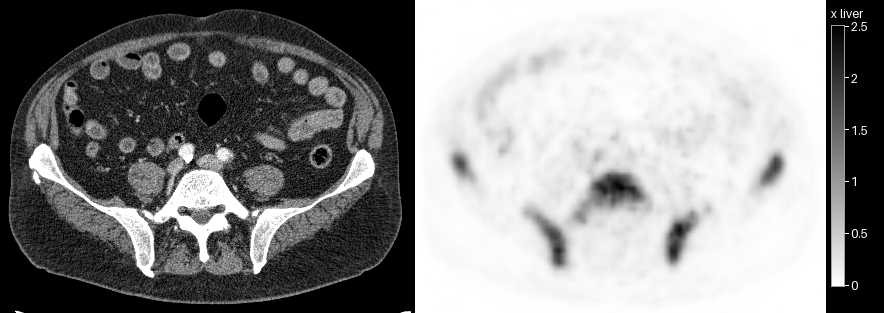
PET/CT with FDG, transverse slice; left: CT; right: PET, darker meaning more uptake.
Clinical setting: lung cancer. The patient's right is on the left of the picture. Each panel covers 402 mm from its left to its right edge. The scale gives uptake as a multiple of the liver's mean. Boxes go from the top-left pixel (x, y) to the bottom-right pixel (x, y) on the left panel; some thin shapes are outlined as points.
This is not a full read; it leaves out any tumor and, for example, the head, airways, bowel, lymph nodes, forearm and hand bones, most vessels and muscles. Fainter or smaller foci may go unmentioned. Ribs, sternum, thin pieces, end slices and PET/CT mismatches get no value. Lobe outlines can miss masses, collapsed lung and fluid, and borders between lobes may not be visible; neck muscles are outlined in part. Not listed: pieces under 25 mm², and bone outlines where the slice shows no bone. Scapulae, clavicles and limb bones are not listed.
Pelvic level.
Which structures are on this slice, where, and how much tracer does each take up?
[{"structure": "left iliac artery", "location": "(217, 148) to (233, 161)"}, {"structure": "right iliac artery", "location": "(179, 144) to (193, 161)"}, {"structure": "left iliac vein", "location": "(197, 154) to (224, 172)", "uptake": "mean uptake 0.3 times the liver's"}, {"structure": "right iliac vein", "location": "(167, 159) to (182, 175)"}, {"structure": "left deep back muscles", "location": "(211, 237) to (246, 273)", "uptake": "mean uptake 0.1 times the liver's"}, {"structure": "right deep back muscles", "location": "(159, 234) to (196, 272)", "uptake": "mean uptake 0.2 times the liver's"}, {"structure": "left gluteus medius", "location": "outline (357, 185) (363, 185) (363, 195) (335, 223) (320, 229) (292, 249) (273, 252) (271, 245) (283, 225)", "uptake": "mean uptake 0.1 times the liver's"}, {"structure": "right gluteus medius", "location": "outline (46, 180) (75, 197) (86, 208) (116, 222) (129, 236) (132, 249) (126, 252) (60, 216) (43, 193) (42, 184)", "uptake": "mean uptake 0.1 times the liver's"}, {"structure": "left psoas", "location": "(243, 165) to (281, 195)", "uptake": "mean uptake 0.2 times the liver's"}, {"structure": "left iliacus", "location": "(280, 200) to (290, 206)"}, {"structure": "right psoas", "location": "(130, 162) to (162, 195)", "uptake": "mean uptake 0.2 times the liver's"}, {"structure": "right iliopsoas", "location": "(111, 197) to (121, 203)"}, {"structure": "left hip bone", "location": "outline (362, 148) (372, 156) (372, 175) (283, 221) (270, 237) (266, 263) (254, 273) (250, 256) (251, 233) (260, 214) (267, 208) (304, 207) (335, 190) (350, 172) (354, 156)", "uptake": "mean uptake 1.5 times the liver's"}, {"structure": "right hip bone", "location": "outline (40, 144) (50, 148) (59, 172) (83, 194) (105, 207) (135, 208) (146, 220) (153, 237) (150, 267) (153, 276) (143, 273) (137, 266) (133, 241) (118, 219) (38, 172) (36, 181) (36, 170) (30, 167) (30, 157)", "uptake": "mean uptake 1.3 times the liver's"}, {"structure": "sacrum", "location": "(143, 211) to (153, 218) and (253, 210) to (258, 215)"}, {"structure": "vertebra", "location": "(156, 170) to (246, 221) and outline (216, 214) (221, 214) (224, 226) (206, 237) (207, 258) (203, 261) (200, 260) (197, 237) (190, 230) (180, 227) (180, 219) (190, 217) (197, 225) (204, 227)", "uptake": "mean uptake 1.6 times the liver's"}]